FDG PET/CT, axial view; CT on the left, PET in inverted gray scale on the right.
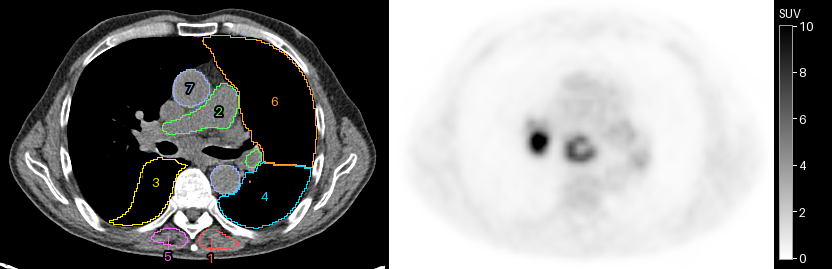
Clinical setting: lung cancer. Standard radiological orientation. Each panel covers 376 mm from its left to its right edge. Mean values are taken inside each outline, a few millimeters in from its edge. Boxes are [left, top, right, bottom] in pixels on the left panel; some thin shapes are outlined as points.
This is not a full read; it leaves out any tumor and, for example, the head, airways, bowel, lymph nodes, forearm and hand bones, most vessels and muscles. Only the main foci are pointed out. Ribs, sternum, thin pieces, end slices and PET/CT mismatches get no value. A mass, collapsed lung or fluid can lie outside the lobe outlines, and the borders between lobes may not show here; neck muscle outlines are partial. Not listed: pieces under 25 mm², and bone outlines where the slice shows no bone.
Thoracic level.
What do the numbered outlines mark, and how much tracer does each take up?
1: left deep back muscles, SUVmean 0.9
2: pulmonary artery, SUVmean 1.7
3: right lower lobe, SUVmean 0.6
4: left lower lobe, SUVmean 0.4
5: right deep back muscles, SUVmean 0.8
6: left upper lobe, SUVmean 0.3
7: aorta, SUVmean 1.7
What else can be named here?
Right upper lobe: [68, 37, 209, 221]; SUVmean 0.4
Left scapula: outline 352,154 356,157 353,166 337,178 327,200 316,208 315,206 330,188 335,170
Right scapula: outline 27,154 47,169 52,184 66,202 58,199 46,182 27,165 25,159
Sternum: [176, 22, 217, 35]
Vertebrae (parts of three levels): [174, 169, 212, 207] and [176, 212, 187, 221] and [199, 212, 212, 221] and [174, 220, 212, 238] and [191, 245, 196, 250]
Right ribs: outline 121,31 128,32 128,38 117,40 112,47 106,48 87,64 83,64 100,43 and [60, 97, 70, 127] and [60, 148, 70, 179] and outline 79,199 92,209 93,213 98,217 99,225 104,230 99,230 89,224 77,205 77,200 and outline 171,199 174,201 175,210 161,225 146,232 136,231 160,217 167,209
Left ribs: outline 266,32 275,35 277,39 289,46 302,64 306,66 307,73 286,51 274,45 272,41 268,41 265,36 and [316, 108, 324, 136] and [313, 155, 322, 184] and [283, 199, 310, 231] and outline 214,200 219,212 228,221 257,235 254,237 234,235 226,229 210,212
A focus of increased uptake lies in the right lung field, in or next to the right upper lobe, at [137, 121, 162, 156]; peak above SUV 10, the top of the scale. A focus of increased uptake lies in the chest, near the midline, next to the right lower lobe and the pulmonary artery, at [174, 136, 207, 164]; peak SUV 7.4 in this picture.